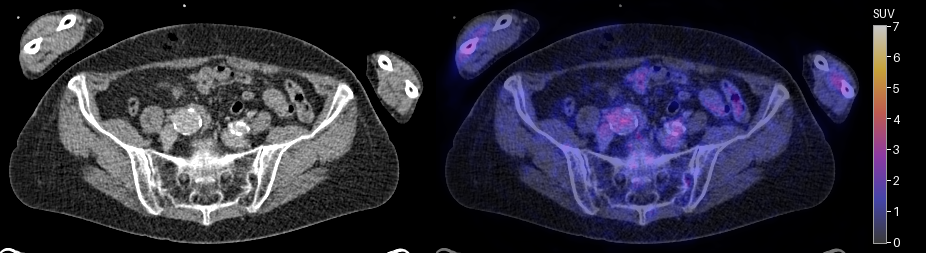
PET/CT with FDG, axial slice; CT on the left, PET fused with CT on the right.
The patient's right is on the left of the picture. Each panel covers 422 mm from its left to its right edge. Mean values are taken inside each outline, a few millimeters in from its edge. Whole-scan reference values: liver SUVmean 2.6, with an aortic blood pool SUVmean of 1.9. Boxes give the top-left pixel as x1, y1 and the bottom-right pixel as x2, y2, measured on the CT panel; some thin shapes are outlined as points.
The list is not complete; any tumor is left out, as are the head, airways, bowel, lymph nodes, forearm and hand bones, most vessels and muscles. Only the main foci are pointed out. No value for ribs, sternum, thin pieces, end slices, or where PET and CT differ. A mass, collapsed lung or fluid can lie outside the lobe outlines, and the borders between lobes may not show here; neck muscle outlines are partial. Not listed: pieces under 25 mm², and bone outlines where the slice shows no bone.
Pelvis.
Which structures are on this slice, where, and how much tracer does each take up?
The left iliac artery is at x1=229 y1=120 x2=250 y2=135. Right iliac artery, x1=169 y1=110 x2=201 y2=132, SUVmean about 2.2, below the liver. The left iliac vein is at x1=222 y1=131 x2=250 y2=147, SUVmean about 1.8, below the liver. Right iliac vein x1=160 y1=125 x2=176 y2=144: SUVmean about 1.7, below the liver. Left deep back muscles: x1=214 y1=210 x2=238 y2=219. The right deep back muscles are at x1=168 y1=207 x2=201 y2=221, SUVmean about 0.8. Left gluteus maximus outline 314,170 325,170 324,179 319,184 278,206 266,207 275,191: SUVmean about 0.6. The right gluteus maximus is at outline 82,166 93,166 119,183 138,200 138,209 126,206 86,181 80,172, SUVmean about 0.5. Left gluteus medius, outline 348,108 355,113 355,129 347,147 338,155 314,162 287,181 275,182 280,163 288,151 324,133, SUVmean about 0.8. The right gluteus medius is at outline 63,105 70,106 86,128 107,140 124,156 130,166 130,184 115,178 91,156 77,155 63,144 58,136 58,111, SUVmean about 0.7. The left iliacus is at outline 329,94 331,99 327,115 308,132 281,141 268,141 268,134 277,126 311,126, SUVmean about 1.2. Left psoas, x1=252 y1=113 x2=270 y2=132, SUVmean about 0.8. The right iliacus is at outline 94,108 103,120 130,123 141,131 144,144 132,144 106,129 95,118, SUVmean about 1.0. Right psoas x1=140 y1=106 x2=164 y2=132: SUVmean about 0.8. The left ilium is at outline 340,83 350,88 351,98 318,132 288,146 279,157 264,201 256,209 248,210 259,184 255,171 259,167 260,148 284,143 315,130 328,115, SUVmean about 1.0. The right ilium is at outline 77,74 84,74 88,104 96,121 123,142 147,151 145,158 154,183 151,192 161,210 159,213 149,212 140,201 128,151 100,132 80,110 77,94 69,89 68,84, SUVmean about 1.0. The sacrum is at x1=148 y1=145 x2=259 y2=222, SUVmean about 1.0.